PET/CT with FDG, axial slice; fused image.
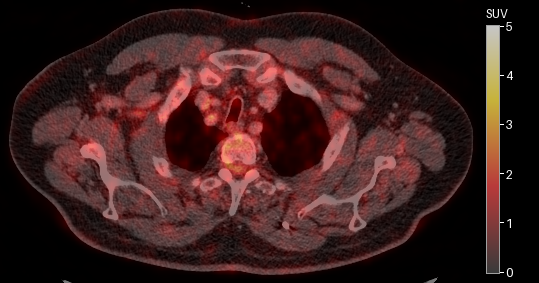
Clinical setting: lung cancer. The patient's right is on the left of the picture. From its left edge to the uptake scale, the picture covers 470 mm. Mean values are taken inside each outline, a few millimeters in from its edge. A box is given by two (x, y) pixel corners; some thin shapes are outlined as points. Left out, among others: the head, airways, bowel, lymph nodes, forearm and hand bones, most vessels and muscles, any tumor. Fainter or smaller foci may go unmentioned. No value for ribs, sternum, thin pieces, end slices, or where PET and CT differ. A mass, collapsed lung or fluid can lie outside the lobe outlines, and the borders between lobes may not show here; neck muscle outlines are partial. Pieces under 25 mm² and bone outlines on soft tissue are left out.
The slice passes through the thoracic inlet.
The left upper lobe is at (262, 93)-(326, 173), SUVmean 0.5. Right upper lobe, (167, 99)-(224, 169), SUVmean 0.4. Left deep back muscles, (242, 188)-(273, 217), SUVmean 0.7. Right deep back muscles (196, 185)-(230, 217): SUVmean 0.7. Left clavicle: (257, 67)-(276, 82). Right clavicle (199, 67)-(220, 84): SUVmean 1.6. Left scapula outline (379, 156) (392, 157) (395, 164) (380, 170) (373, 186) (359, 198) (356, 209) (365, 223) (363, 227) (350, 229) (354, 209) (349, 202) (335, 207) (328, 205) (329, 209) (326, 207) (328, 203) (320, 203) (306, 210) (324, 194) (341, 199) (343, 195) (346, 198) (364, 188) (373, 176) (375, 159): SUVmean 0.8. The right scapula is at outline (92, 142) (103, 148) (107, 168) (113, 176) (144, 186) (161, 208) (149, 194) (130, 184) (118, 186) (113, 191) (112, 202) (117, 218) (106, 217) (103, 213) (109, 205) (109, 191) (101, 179) (99, 165) (81, 153) (81, 148), SUVmean 1.1. Sternum at (208, 50)-(269, 70). Vertebrae (parts of two levels), (222, 134)-(255, 163) and (219, 170)-(230, 175) and (247, 170)-(258, 177) and outline (219, 173) (229, 174) (233, 181) (243, 181) (245, 176) (247, 178) (256, 176) (247, 182) (233, 214) (230, 214) (233, 201) (230, 184) and (201, 178)-(220, 190) and (256, 181)-(273, 194), SUVmean 1.7. The right ribs are at outline (187, 79) (189, 90) (186, 97) (169, 111) (166, 121) (162, 123) (159, 118) (160, 110) (167, 103) (174, 87) and (154, 158)-(170, 177) and (193, 179)-(199, 184). The left ribs are at (287, 73)-(320, 103) and outline (345, 128) (347, 129) (340, 149) (330, 162) (329, 167) (322, 170) (325, 150) (334, 138) (341, 135) and (276, 182)-(282, 187).